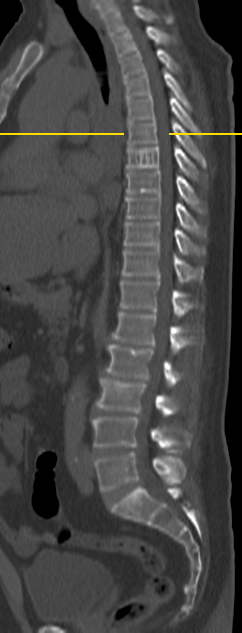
Sagittal CT along the spine; the yellow line, broken over the vertebra, marks the level of the next picture.
Level: T6.
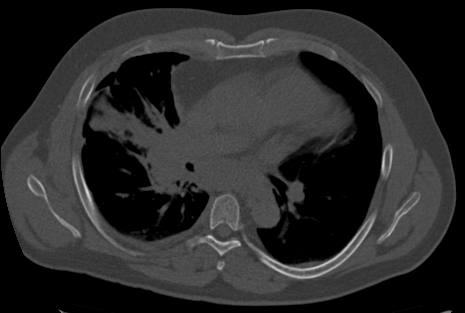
Transverse CT slice, bone window.
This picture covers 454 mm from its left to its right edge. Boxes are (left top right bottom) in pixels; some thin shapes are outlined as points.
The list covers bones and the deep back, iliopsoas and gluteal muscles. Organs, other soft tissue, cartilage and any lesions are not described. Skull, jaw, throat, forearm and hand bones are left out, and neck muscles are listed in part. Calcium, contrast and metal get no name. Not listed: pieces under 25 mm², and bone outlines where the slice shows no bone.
Part of T5: (217 261 223 269). T6 vertebra: (211 193 239 229) and (186 235 240 254). Left 5th rib at (363 80 382 106). Left 6th rib at (381 144 391 179). Left 7th rib: outline 374,213 370,229 347,259 330,271 305,279 288,276 262,262 243,236 243,233 256,247 284,266 307,269 336,257. The right 4th rib is at (124 46 150 55). Right 5th rib at (77 76 94 109). Right 6th rib: outline 74,158 103,231 118,246 143,254 131,254 118,248 98,231 78,194 72,168. Sternum at (216 41 262 58). The left scapula is at outline 414,193 419,194 417,202 399,219 391,233 379,240 392,223 395,213. The right scapula is at outline 30,175 43,186 52,209 73,226 78,235 74,235 55,217 41,196 30,190 27,184. Left deep back muscles: (228 250 267 282). Right deep back muscles at (172 246 214 274).